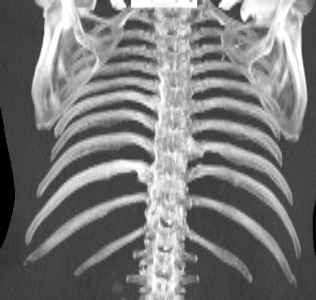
Thick-slab coronal CT projection of the posterior ribs.
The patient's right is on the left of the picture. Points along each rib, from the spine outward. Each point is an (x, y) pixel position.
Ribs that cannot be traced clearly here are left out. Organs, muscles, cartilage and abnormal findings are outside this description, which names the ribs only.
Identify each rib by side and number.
Right 1st rib: (142, 4) (123, 22)
Left 1st rib: (201, 6) (222, 14)
Right 2nd rib: (143, 16)
Left 2nd rib: (201, 17)
Right 3rd rib: (143, 34) (123, 37)
Left 3rd rib: (201, 32) (220, 31)
Right 4th rib: (143, 50) (122, 51)
Left 4th rib: (202, 50) (222, 51)
Right 5th rib: (144, 66) (123, 66) (103, 70)
Left 5th rib: (202, 66) (223, 65)
Right 6th rib: (145, 83) (124, 81) (103, 85)
Left 6th rib: (203, 85) (224, 83) (245, 88)
Right 7th rib: (144, 98) (123, 95) (102, 100)
Left 7th rib: (202, 105) (223, 101) (243, 108)
Right 8th rib: (143, 117) (122, 113) (101, 117)
Left 8th rib: (200, 124) (221, 125) (242, 130)
Right 9th rib: (141, 140) (120, 138) (99, 142)
Left 9th rib: (199, 148) (220, 148) (241, 155)
Right 10th rib: (140, 167) (119, 165) (98, 171)
Left 10th rib: (198, 169) (219, 172) (239, 179)
Right 11th rib: (138, 196) (117, 201) (95, 212)
Left 11th rib: (196, 200) (217, 205) (237, 215)
Right 12th rib: (136, 234) (114, 245) (92, 259)
Left 12th rib: (194, 235) (214, 248) (234, 260)